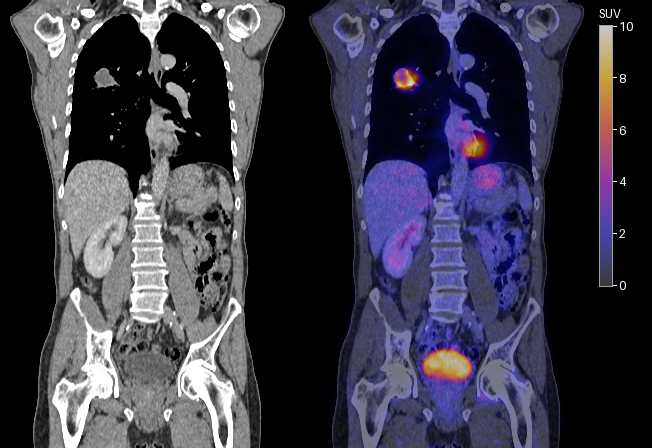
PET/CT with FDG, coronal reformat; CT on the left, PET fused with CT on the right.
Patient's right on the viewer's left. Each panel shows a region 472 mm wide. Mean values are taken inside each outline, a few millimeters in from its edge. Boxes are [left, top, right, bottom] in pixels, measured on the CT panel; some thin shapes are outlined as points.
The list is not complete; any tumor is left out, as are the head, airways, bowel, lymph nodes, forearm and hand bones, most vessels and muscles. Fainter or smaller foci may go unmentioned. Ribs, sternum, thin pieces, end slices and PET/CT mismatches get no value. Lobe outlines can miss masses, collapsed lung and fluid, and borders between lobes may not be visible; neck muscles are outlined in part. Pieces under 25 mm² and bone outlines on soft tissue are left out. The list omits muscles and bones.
The plane lies in the middle of the trunk.
Outlined structures:
Left adrenal: [168, 199, 172, 211]
Right adrenal: [125, 204, 128, 211]
Bladder: [125, 354, 172, 376]; SUV up to 9.9 here
Right kidney: [84, 216, 126, 276]; mean SUV 2.6, above the liver
Liver: [64, 161, 128, 258]; mean SUV 2.2
Lower lobe of the left lung: [170, 101, 232, 175] and [164, 114, 172, 117] and [161, 81, 163, 87]; mean SUV 0.8, well below the liver
Lower lobe of the right lung: [65, 90, 149, 194]; mean SUV 0.6, well below the liver
Upper lobe of the left lung: [157, 13, 226, 106]; mean SUV 0.3, well below the liver
Upper lobe of the right lung: [72, 15, 149, 106]; mean SUV 0.4, well below the liver
Pancreas: [178, 197, 208, 211]; mean SUV 1.6, below the liver
Spleen: [216, 172, 232, 211]; mean SUV 1.8, below the liver
Stomach with its contents: [169, 165, 203, 198]; mean SUV 3.2; within 1 cm of its outline or inside it: SUV up to 4.9 here
Left atrium: [147, 120, 158, 136]
Aorta: [151, 156, 168, 198] and [161, 54, 175, 68]; mean SUV 1.7, below the liver
Left iliac artery: [172, 311, 183, 327]
Left iliac vein: outline 164,306 170,307 173,320 177,322 177,325 183,332 182,338 178,338 173,331 171,322 164,318; mean SUV 1.5, below the liver
Portal or splenic vein: [176, 199, 187, 203]
Pulmonary artery: [172, 88, 188, 111]; mean SUV 1.6, below the liver
Increased uptake in or close to the right kidney lies at [115, 225, 116, 228]; SUV up to 4.1 here.
There is a focus of increased uptake in the right lung field, in or next to the upper lobe of the right lung (peak above the display maximum of SUV 10), at [95, 67, 120, 91].